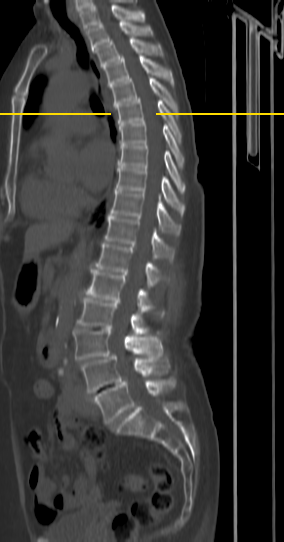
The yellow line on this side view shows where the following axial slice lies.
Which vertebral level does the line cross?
The slice is at T6.
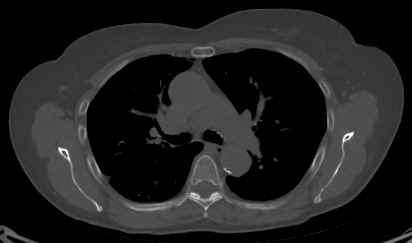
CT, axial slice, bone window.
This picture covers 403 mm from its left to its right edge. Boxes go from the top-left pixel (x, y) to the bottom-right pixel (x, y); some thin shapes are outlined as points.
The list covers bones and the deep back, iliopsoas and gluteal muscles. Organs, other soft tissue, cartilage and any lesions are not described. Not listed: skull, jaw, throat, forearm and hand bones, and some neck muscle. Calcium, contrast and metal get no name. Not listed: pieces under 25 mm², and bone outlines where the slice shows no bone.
[{"structure": "T6 vertebra", "location": "(191, 155) to (219, 185) and (189, 194) to (221, 209)"}, {"structure": "left 3rd rib", "location": "(285, 53) to (310, 71)"}, {"structure": "left 4th rib", "location": "(320, 83) to (329, 97)"}, {"structure": "left 5th rib", "location": "(327, 113) to (333, 132)"}, {"structure": "left 6th rib", "location": "(310, 149) to (323, 178)"}, {"structure": "left 7th rib", "location": "(221, 186) to (248, 207) and (253, 205) to (273, 208)"}, {"structure": "right 3rd rib", "location": "(99, 63) to (124, 86)"}, {"structure": "right 4th rib", "location": "(79, 101) to (88, 115)"}, {"structure": "right 5th rib", "location": "(79, 127) to (85, 144)"}, {"structure": "right 6th rib", "location": "(88, 158) to (102, 185)"}, {"structure": "right 7th rib", "location": "outline (189, 186) (184, 200) (166, 209) (135, 209) (128, 205) (145, 206) (174, 201) (180, 198)"}, {"structure": "sternum", "location": "(191, 46) to (214, 57)"}, {"structure": "left scapula", "location": "(314, 132) to (353, 202)"}, {"structure": "right scapula", "location": "(58, 147) to (101, 210)"}, {"structure": "left deep back muscles", "location": "(211, 202) to (242, 220)"}, {"structure": "right deep back muscles", "location": "(171, 202) to (200, 218)"}]